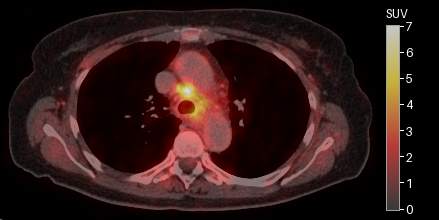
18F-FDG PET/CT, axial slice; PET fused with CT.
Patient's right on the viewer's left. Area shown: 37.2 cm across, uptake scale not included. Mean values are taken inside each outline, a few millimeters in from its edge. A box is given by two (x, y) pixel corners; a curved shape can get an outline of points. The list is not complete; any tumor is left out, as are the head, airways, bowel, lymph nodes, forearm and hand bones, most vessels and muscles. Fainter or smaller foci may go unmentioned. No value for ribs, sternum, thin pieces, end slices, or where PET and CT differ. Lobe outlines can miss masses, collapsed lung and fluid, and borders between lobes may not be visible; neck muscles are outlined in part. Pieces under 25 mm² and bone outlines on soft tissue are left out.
The slice passes through the chest.
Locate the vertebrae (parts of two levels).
At (174, 131)-(203, 155) and (172, 162)-(180, 172) and (194, 162)-(202, 172) and (171, 168)-(194, 187) and (154, 173)-(167, 181) and (206, 173)-(220, 183).
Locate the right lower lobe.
At (148, 156)-(163, 167).
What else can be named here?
Sternum: (177, 28)-(202, 40)
Left lower lobe: (212, 147)-(293, 177); SUVmean about 0.4
Right deep back muscles: (152, 178)-(182, 194); SUVmean about 1.1
Right ribs: (75, 70)-(86, 87) and (71, 118)-(77, 137) and (84, 151)-(102, 170) and outline (171, 151) (173, 153) (172, 162) (148, 183) (131, 178) (160, 164)
Left ribs: (274, 53)-(294, 70) and (309, 93)-(314, 109) and (303, 125)-(313, 144) and outline (205, 153) (213, 164) (237, 178) (260, 178) (283, 168) (287, 170) (263, 186) (230, 183) (223, 181) (203, 164)
Aorta: (175, 51)-(213, 92) and (203, 111)-(231, 150); SUVmean about 1.3
Left scapula: (283, 137)-(333, 182)
Left deep back muscles: (192, 179)-(222, 195); SUVmean about 0.6
Right upper lobe: (77, 42)-(180, 170); SUVmean about 0.4
Left upper lobe: (209, 41)-(308, 149); SUVmean about 0.4
Right scapula: (43, 124)-(92, 174)
Focal uptake in the chest, near the midline, next to the aorta, at (174, 83)-(212, 121): peak over SUV 7, where the scale ends.